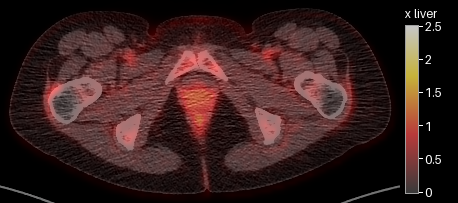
18F-FDG PET/CT, axial view; PET fused with CT.
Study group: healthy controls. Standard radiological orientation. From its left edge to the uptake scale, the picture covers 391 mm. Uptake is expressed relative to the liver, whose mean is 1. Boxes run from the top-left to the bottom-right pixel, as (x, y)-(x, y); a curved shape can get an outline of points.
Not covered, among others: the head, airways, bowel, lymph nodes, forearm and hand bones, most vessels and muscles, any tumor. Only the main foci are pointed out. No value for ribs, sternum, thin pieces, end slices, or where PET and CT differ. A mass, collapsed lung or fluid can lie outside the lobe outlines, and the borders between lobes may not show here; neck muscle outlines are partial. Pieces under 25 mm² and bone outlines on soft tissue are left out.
Pelvis.
The left gluteus maximus is at (228, 119)-(329, 170), mean uptake 0.2 times the liver's. Right gluteus maximus (66, 125)-(178, 172): mean uptake 0.2 times the liver's. Left iliopsoas (280, 53)-(306, 70): mean uptake 0.3 times the liver's. The right iliopsoas is at (91, 59)-(115, 76), mean uptake 0.3 times the liver's. Left ischium (256, 108)-(281, 144): mean uptake 0.5 times the liver's. Left pubic bone, (197, 50)-(227, 81), mean uptake 0.7 times the liver's. Right ischium, (116, 114)-(139, 149), mean uptake 0.5 times the liver's. Right pubic bone (165, 50)-(196, 82): mean uptake 0.8 times the liver's. The left femur is at (294, 71)-(346, 118), mean uptake 0.3 times the liver's. The right femur is at (48, 76)-(101, 123), mean uptake 0.2 times the liver's.